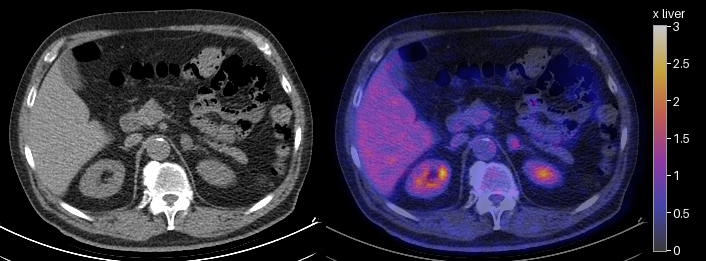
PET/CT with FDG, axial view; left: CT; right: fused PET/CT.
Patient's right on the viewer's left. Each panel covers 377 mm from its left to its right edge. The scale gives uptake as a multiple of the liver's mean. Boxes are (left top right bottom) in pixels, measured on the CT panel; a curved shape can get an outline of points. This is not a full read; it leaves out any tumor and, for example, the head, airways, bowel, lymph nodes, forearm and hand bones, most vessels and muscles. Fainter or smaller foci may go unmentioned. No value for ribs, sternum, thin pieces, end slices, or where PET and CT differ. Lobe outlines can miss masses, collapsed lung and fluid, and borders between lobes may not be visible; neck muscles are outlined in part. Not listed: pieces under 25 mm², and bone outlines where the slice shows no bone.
The slice passes through the abdomen.
Anatomy and uptake:
Left adrenal gland: (181 134 203 149)
Right adrenal gland: (121 146 127 151)
Gallbladder: (58 52 82 88); mean uptake 0.7 times the liver's
Left kidney: (197 159 235 185); mean uptake 1.5 times the liver's
Right kidney: (80 159 125 197); mean uptake 1.3 times the liver's
Liver: (30 62 111 194); here 1.1 times the whole liver's mean
Pancreas: (133 99 161 125) and outline 205,139 225,144 229,148 235,146 245,154 246,161 242,163 230,154 210,147; mean uptake 0.7 times the liver's
Aorta: (146 137 170 160); mean uptake 0.7 times the liver's
Inferior vena cava: (124 134 141 147)
Left deep back muscles: (176 211 235 234); mean uptake 0.4 times the liver's
Right deep back muscles: (108 213 164 237); mean uptake 0.4 times the liver's
Vertebrae (parts of two levels): (145 163 189 213) and outline 162,205 169,208 179,205 186,206 175,212 172,218 171,229 168,228 166,214 163,211 156,212 156,208; mean uptake 0.7 times the liver's
Right ribs: (27 87 35 106) and (25 147 33 167) and (144 191 150 203) and (60 203 90 219)
Left ribs: (282 78 290 92) and (295 128 300 149) and (247 196 271 213)
Increased uptake in or close to the left kidney lies at (214 171 220 175); peak uptake 2.3 times the liver's mean. On PET there is increased uptake at (113 168 119 178), in or next to the right kidney (peak uptake 2.7 times the liver's mean).